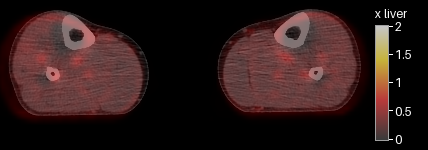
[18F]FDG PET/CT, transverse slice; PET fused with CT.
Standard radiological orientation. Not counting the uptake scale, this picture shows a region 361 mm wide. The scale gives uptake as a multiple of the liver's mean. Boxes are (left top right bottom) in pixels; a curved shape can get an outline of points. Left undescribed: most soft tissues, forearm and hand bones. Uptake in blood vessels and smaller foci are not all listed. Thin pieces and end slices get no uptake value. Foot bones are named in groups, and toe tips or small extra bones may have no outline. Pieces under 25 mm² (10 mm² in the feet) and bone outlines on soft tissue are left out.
Lower legs.
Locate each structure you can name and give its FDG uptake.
| Structure | Location | Uptake |
|---|---|---|
| left fibula | (309 66 322 79) | - |
| right fibula | (46 67 59 80) | - |
| left tibia | (274 12 309 48) | mean uptake 0.1 times the liver's |
| right tibia | (61 14 94 49) | mean uptake 0.2 times the liver's |